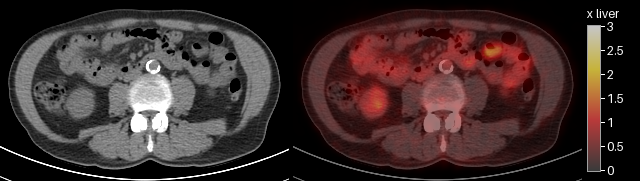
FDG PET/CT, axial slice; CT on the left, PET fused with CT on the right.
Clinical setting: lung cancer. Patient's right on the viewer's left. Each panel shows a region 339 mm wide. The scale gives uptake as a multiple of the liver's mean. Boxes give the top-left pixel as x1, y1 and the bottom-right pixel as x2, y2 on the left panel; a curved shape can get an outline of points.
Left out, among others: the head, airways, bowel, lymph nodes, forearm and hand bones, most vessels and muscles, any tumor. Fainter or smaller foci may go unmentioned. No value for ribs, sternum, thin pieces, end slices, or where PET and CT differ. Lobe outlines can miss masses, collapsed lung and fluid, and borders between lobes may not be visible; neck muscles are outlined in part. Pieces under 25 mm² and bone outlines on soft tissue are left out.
The slice passes through the abdomen.
Right kidney, x1=67 y1=87 x2=93 y2=117, mean uptake 1.1 times the liver's. Aorta at x1=146 y1=61 x2=159 y2=72. The inferior vena cava is at x1=128 y1=71 x2=139 y2=79. Left deep back muscles, x1=156 y1=125 x2=207 y2=158, mean uptake 0.3 times the liver's. Right deep back muscles x1=92 y1=127 x2=145 y2=158: mean uptake 0.3 times the liver's. Left psoas x1=172 y1=78 x2=192 y2=112: mean uptake 0.3 times the liver's. The right psoas is at x1=109 y1=83 x2=127 y2=114, mean uptake 0.3 times the liver's. Vertebrae (parts of two levels): x1=131 y1=83 x2=171 y2=131 and x1=137 y1=118 x2=146 y2=129 and x1=152 y1=118 x2=160 y2=130 and x1=147 y1=140 x2=152 y2=150.